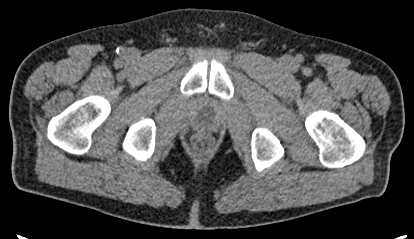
CT, axial slice, soft-tissue window.
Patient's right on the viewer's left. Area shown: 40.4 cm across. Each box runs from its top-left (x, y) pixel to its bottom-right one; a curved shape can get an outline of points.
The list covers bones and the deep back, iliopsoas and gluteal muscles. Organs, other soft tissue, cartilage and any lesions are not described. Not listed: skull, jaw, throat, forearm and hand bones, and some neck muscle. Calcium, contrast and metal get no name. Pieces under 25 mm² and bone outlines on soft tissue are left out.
Pelvis.
Anatomy:
- Left ischium: (251, 127) to (283, 171)
- Left pubic bone: (208, 59) to (233, 100)
- Right ischium: (123, 118) to (155, 160)
- Right pubic bone: (180, 59) to (207, 95)
- Left femur: (305, 110) to (364, 167)
- Right femur: (47, 95) to (110, 154)
- Left gluteus maximus: (219, 167) to (369, 212)
- Right gluteus maximus: (40, 152) to (179, 205)
- Left iliopsoas: (308, 79) to (333, 106)
- Right iliopsoas: (83, 66) to (112, 91)